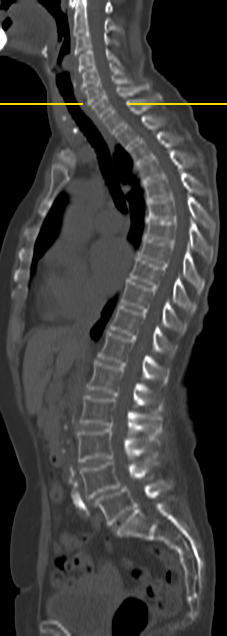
The yellow line on this side view shows where the following axial slice lies.
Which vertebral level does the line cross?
The slice is at C7.
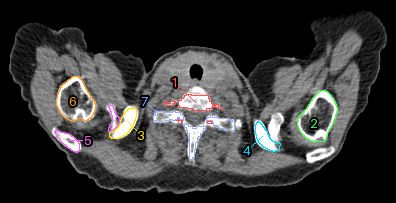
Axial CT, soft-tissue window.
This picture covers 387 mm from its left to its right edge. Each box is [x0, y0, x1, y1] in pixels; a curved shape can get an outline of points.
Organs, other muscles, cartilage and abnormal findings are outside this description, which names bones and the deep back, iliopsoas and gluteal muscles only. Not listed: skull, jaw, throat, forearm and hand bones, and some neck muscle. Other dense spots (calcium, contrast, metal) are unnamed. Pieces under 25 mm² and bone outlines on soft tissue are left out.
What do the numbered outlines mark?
1: C7 vertebra
2: left humerus
3: right clavicle
4: left clavicle
5: right scapula
6: right humerus
7: T1 vertebra
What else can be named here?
Part of C6: [192, 88, 203, 93]
Left 1st rib: [233, 121, 239, 127]
Left scapula: [307, 143, 332, 162] and [268, 118, 281, 142]
Left deep back muscles: [198, 134, 222, 162]
Right deep back muscles: [158, 126, 183, 159]